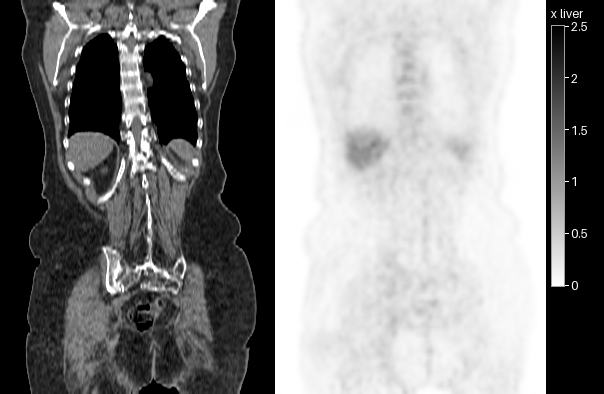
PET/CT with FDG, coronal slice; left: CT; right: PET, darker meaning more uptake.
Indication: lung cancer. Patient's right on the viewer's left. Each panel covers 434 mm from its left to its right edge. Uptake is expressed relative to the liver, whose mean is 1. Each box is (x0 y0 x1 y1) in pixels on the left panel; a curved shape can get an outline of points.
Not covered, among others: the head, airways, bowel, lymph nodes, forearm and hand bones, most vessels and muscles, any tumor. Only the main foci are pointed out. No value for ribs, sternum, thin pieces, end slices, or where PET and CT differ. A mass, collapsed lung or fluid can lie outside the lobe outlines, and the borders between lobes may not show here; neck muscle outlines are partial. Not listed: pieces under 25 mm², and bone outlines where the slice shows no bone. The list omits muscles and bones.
The plane lies in the back part of the trunk.
Structures:
Right kidney: (102 169 105 171)
Liver: (69 131 112 171); mean uptake on this slice 0.9 times the whole liver's mean
Lower lobe of the left lung: (143 44 197 143); about 0.2 x liver
Lower lobe of the right lung: (69 38 121 143); about 0.2 x liver
Upper lobe of the left lung: (153 38 173 49)
Upper lobe of the right lung: outline 98,34 107,34 107,40 103,40 99,46 96,46 95,49 88,52 84,58 81,58 82,50 86,44 92,41 93,38 97,38
Spleen: (171 141 192 158)
Aorta: (146 72 151 83)